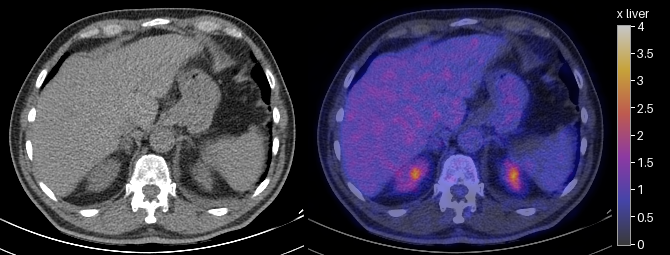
FDG PET/CT, transverse slice; CT on the left, PET fused with CT on the right.
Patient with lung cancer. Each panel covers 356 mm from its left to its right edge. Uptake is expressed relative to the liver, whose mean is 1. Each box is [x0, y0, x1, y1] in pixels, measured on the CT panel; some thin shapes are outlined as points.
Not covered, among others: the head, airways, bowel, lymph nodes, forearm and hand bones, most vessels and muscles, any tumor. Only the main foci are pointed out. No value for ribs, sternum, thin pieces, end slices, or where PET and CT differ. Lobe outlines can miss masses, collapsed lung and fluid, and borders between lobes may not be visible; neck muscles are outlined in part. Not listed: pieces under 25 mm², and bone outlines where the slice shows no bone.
Level of the lung bases and upper abdomen.
Right adrenal at [118, 139, 132, 152]. Right kidney, [89, 160, 119, 189], about 1.9 x liver. The liver is at [33, 34, 197, 196], here 1.0 times the whole liver's mean. The lower lobe of the left lung is at [264, 97, 269, 102]. Upper lobe of the left lung at [253, 65, 269, 97]. Spleen, [198, 125, 265, 191], about 0.7 x liver outside the focus. The stomach with its contents is at [171, 69, 220, 133], about 0.9 x liver. Aorta, [149, 128, 174, 152], about 0.8 x liver. Left paraspinal muscles, [157, 204, 210, 230], about 0.3 x liver. Right paraspinal muscles [90, 203, 143, 230]: about 0.3 x liver. Sternum at [150, 22, 164, 24]. Vertebrae (parts of two levels), [131, 155, 169, 211] and [137, 201, 163, 222] and [163, 203, 167, 211], about 0.9 x liver. Right ribs: [36, 70, 45, 87] and [29, 108, 34, 121] and [26, 141, 31, 159] and [40, 183, 55, 200] and [126, 184, 132, 194] and [80, 210, 97, 215]. Left ribs at [266, 70, 274, 88] and [273, 108, 278, 122] and [273, 138, 278, 153] and [254, 179, 268, 195] and [169, 183, 175, 195] and [208, 208, 226, 215].
Increased uptake in or close to the right kidney lies at [102, 168, 112, 179]; up to 2.9 x liver.
Focal uptake over the spleen, at [201, 168, 210, 184]: up to 3.0 x liver.